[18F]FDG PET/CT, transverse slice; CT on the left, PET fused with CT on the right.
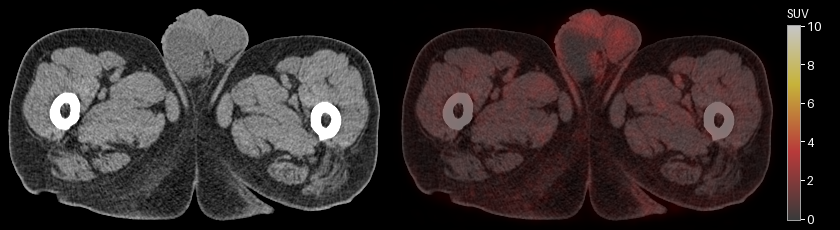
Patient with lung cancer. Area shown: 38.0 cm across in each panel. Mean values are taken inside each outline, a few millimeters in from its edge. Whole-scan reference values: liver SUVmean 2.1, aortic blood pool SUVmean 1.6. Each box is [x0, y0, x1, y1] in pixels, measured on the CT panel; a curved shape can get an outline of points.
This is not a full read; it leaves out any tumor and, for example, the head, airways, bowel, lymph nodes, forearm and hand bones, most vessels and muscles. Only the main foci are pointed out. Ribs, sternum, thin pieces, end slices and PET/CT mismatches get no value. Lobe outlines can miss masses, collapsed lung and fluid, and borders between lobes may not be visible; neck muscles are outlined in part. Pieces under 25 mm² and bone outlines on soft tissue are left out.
Upper thighs.
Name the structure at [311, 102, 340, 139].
Left femur, SUVmean 0.6.
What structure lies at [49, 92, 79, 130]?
Right femur, SUVmean 0.5.
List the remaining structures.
Right gluteus maximus: [55, 153, 88, 176]; SUVmean 0.5